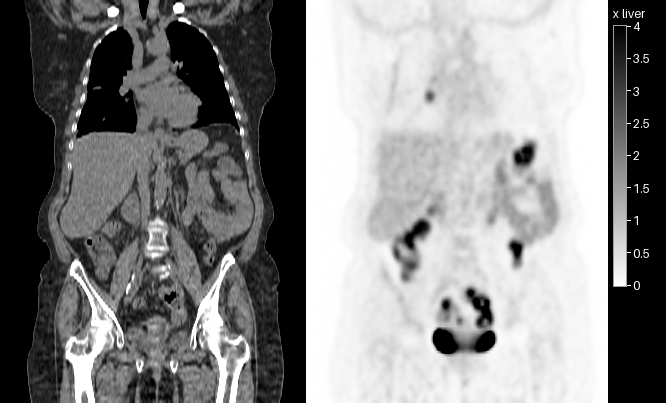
18F-FDG PET/CT, coronal reformat; left: CT; right: PET, darker meaning more uptake.
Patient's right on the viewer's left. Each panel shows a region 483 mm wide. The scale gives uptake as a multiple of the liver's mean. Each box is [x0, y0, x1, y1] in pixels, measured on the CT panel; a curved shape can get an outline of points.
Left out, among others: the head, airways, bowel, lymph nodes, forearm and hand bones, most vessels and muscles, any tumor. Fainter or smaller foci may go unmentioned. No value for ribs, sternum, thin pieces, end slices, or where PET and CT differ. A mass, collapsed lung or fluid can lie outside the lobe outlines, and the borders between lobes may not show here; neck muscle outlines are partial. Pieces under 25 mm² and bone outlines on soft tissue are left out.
The plane lies in the middle of the trunk.
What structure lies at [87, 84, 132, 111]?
Right middle lobe, mean uptake 0.4 times the liver's.
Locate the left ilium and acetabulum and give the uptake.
Outline 227,253 231,253 234,261 223,275 217,294 217,315 220,316 222,324 219,324 218,327 208,327 203,333 196,333 195,346 194,349 191,349 191,334 200,303 210,293 213,284 216,283 224,256; mean uptake 0.5 times the liver's.
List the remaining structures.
Right iliopsoas: outline 130,244 135,244 135,258 124,290 121,296 118,297 115,308 111,311 101,297 98,296 90,281 93,281 97,287 101,287 101,290 108,294 111,290 117,259 and [92, 362, 95, 371]; mean uptake 0.4 times the liver's
Myocardium: outline 179,87 188,87 188,90 193,91 201,103 197,118 193,124 187,124 186,127 174,127 168,121 168,119 188,119 191,115 192,100 185,96 184,93 180,93
Left gluteus minimus: [218, 287, 233, 333]
Left iliac artery: [166, 259, 173, 265]
Left clavicle: [174, 3, 183, 15]
Urinary bladder: [128, 328, 153, 349] and [170, 331, 186, 346]; peak over 4 x liver, where the scale ends
Left iliopsoas: [174, 231, 217, 302]; mean uptake 0.3 times the liver's
Left femur: [199, 325, 248, 402]; mean uptake 0.3 times the liver's
Left iliac vein: outline 156,259 160,259 161,262 167,262 168,266 175,266 176,277 181,284 184,299 181,299 180,294 177,293 176,284 170,277 169,272 162,265 159,265
Pulmonary artery: [128, 59, 168, 86]; mean uptake 0.9 times the liver's
Right gluteus minimus: [74, 284, 89, 336]; mean uptake 0.4 times the liver's
Left inferior pubic (ischiopubic) ramus: [169, 359, 177, 371]
Left ribs: [180, 19, 190, 24] and [200, 28, 206, 36] and [213, 47, 217, 52] and [219, 66, 223, 74] and [225, 81, 228, 90] and [230, 97, 234, 105] and [235, 112, 239, 121] and [240, 128, 243, 136] and [246, 150, 247, 158]
Right iliac artery: [126, 272, 134, 293]
Right iliac vein: outline 142,247 143,255 139,266 138,277 133,287 131,299 127,305 125,305 125,297 132,286 135,277 136,262 138,261
Right inferior pubic (ischiopubic) ramus: [136, 359, 143, 371]
Right thyroid lobe: [130, 0, 139, 18]
Aorta: [154, 159, 166, 205] and [147, 37, 169, 55]; mean uptake 0.8 times the liver's
Left atrium: [139, 81, 176, 118]; mean uptake 0.8 times the liver's
Right upper lobe: [87, 28, 132, 90]; mean uptake 0.3 times the liver's
Vertebrae (parts of three levels): [152, 219, 165, 227] and [147, 228, 168, 249] and [148, 250, 160, 255]
Left lower lobe: [193, 84, 236, 127]; mean uptake 0.2 times the liver's
Right atrium: [139, 109, 149, 118]
Right ilium and acetabulum: outline 74,259 80,262 88,283 93,287 99,299 113,312 114,318 121,328 122,346 117,346 117,337 113,336 112,333 108,333 107,330 97,330 95,325 92,324 92,306 89,302 89,297 82,284 70,274; mean uptake 0.7 times the liver's
Liver: [60, 131, 138, 236] and [144, 134, 154, 155]; here 1.0 times the whole liver's mean
Right gluteus medius: [56, 278, 77, 340]; mean uptake 0.4 times the liver's
Left thyroid lobe: [147, 0, 157, 18]; mean uptake 0.5 times the liver's
Right clavicle: [108, 9, 117, 18]
Left ventricle: [169, 91, 192, 118]; mean uptake 0.7 times the liver's
Right lower lobe: [77, 100, 135, 136]; mean uptake 0.4 times the liver's
Stomach: [164, 128, 208, 152]; mean uptake 0.9 times the liver's; within 1 cm of its outline or inside it: peak uptake 2.7 times the liver's mean
Inferior vena cava: [133, 116, 151, 224]; mean uptake 0.9 times the liver's
Pancreas: [180, 153, 193, 161]
Left upper lobe: [166, 22, 223, 99]; mean uptake 0.2 times the liver's
Right femur: [65, 328, 113, 402]; mean uptake 0.4 times the liver's
Left gluteus medius: [227, 266, 250, 333]; mean uptake 0.3 times the liver's
Right ribs: [106, 25, 116, 33] and [94, 41, 99, 46] and [86, 59, 89, 65] and [83, 78, 86, 83] and [81, 94, 84, 102] and [76, 109, 80, 118] and [72, 125, 75, 130] and [69, 141, 72, 149] and [68, 162, 70, 168]
Increased uptake in or close to the urinary bladder lies at [126, 328, 190, 352]; peak over 4 x liver, where the scale ends.
Focal uptake in the right lung field, in or next to the right middle lobe, at [119, 91, 128, 102]: peak uptake 2.7 times the liver's mean.
There is increased uptake outside the named organs at [207, 144, 228, 168], [87, 247, 110, 280] and [203, 241, 217, 265] (brightest of these: peak over 4 x liver, where the scale ends). Uptake is also increased at [159, 287, 187, 327], [91, 219, 123, 252] and [135, 300, 145, 318] (brightest of these: peak over 4 x liver, where the scale ends).